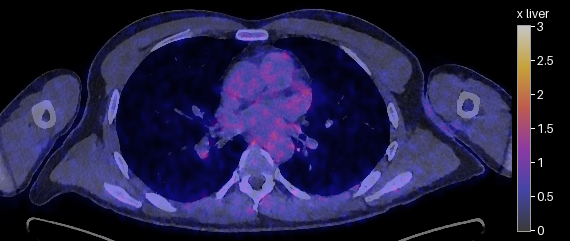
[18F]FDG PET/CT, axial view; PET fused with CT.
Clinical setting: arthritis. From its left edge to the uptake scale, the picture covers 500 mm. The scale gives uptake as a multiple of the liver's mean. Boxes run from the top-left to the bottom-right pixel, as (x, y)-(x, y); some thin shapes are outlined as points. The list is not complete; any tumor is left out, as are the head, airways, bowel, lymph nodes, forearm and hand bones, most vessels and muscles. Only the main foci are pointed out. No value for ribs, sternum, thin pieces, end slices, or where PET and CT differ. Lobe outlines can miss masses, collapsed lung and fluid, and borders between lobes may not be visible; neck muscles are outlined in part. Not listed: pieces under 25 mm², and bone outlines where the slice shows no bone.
The slice passes through the chest.
Anatomy and uptake:
Left lower lobe: (279, 142)-(378, 195); mean uptake 0.3 times the liver's
Right lower lobe: (120, 131)-(246, 201); mean uptake 0.3 times the liver's
Right middle lobe: (116, 51)-(217, 138); mean uptake 0.2 times the liver's
Left upper lobe: (276, 36)-(389, 159); mean uptake 0.2 times the liver's
Right upper lobe: (155, 36)-(244, 83); mean uptake 0.2 times the liver's
Left atrium: (238, 103)-(291, 133); mean uptake 0.8 times the liver's
Aorta: (229, 65)-(263, 98) and (267, 136)-(294, 161); mean uptake 0.8 times the liver's
Junction of the right ventricular outflow tract and the main pulmonary artery: (261, 52)-(291, 87); mean uptake 0.7 times the liver's
Left deep back muscles: (261, 194)-(303, 216); mean uptake 0.6 times the liver's
Right deep back muscles: (214, 194)-(251, 216); mean uptake 0.6 times the liver's
Left humerus: (457, 91)-(479, 118); mean uptake 0.4 times the liver's
Right humerus: (32, 101)-(56, 129); mean uptake 0.3 times the liver's
Left scapula: outline (402, 173) (412, 174) (403, 186) (385, 192) (370, 201) (365, 199) (370, 194) (377, 193) (394, 177)
Right scapula: (104, 184)-(140, 206)
Sternum: (236, 29)-(267, 40)
Vertebrae (parts of two levels): (262, 173)-(274, 189) and (239, 174)-(251, 190) and (241, 188)-(271, 204)
Right ribs: (152, 29)-(190, 50) and (109, 89)-(119, 122) and (114, 152)-(126, 176) and (207, 172)-(239, 201) and (146, 192)-(174, 210)
Left ribs: (341, 46)-(370, 74) and (388, 103)-(397, 127) and (386, 142)-(396, 159) and outline (276, 169) (295, 188) (317, 199) (305, 200) (295, 197) (280, 181) (275, 179) and (355, 171)-(379, 195)